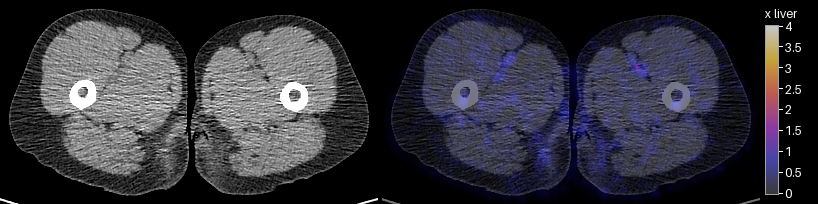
[18F]FDG PET/CT, axial slice; CT on the left, PET fused with CT on the right.
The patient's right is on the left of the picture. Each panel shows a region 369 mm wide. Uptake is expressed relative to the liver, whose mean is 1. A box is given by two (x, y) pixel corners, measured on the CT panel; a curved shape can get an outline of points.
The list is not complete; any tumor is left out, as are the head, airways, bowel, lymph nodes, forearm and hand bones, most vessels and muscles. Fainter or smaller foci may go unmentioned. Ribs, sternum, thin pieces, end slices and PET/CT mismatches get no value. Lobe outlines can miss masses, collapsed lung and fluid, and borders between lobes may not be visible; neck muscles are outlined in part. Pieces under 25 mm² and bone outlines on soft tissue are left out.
Level of the upper thighs, below the pelvic bones.
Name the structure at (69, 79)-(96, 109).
Right femur, mean uptake 0.3 times the liver's.
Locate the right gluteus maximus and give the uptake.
At (66, 121)-(137, 169); mean uptake 0.2 times the liver's.
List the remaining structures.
Left gluteus maximus: (238, 121)-(320, 172); mean uptake 0.2 times the liver's
Left femur: (280, 82)-(308, 111); mean uptake 0.3 times the liver's